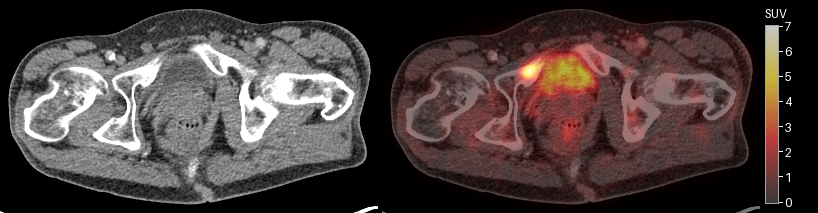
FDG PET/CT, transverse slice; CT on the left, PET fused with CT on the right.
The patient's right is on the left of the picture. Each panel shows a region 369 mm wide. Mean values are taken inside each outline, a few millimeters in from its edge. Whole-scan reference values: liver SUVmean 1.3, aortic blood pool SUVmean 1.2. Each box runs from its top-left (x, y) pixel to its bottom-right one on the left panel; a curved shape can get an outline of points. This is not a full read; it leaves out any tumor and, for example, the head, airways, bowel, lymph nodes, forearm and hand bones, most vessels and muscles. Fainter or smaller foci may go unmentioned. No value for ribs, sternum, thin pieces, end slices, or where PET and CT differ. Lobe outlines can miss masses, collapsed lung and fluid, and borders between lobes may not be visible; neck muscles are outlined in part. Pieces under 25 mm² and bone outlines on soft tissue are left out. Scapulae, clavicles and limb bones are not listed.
Pelvis.
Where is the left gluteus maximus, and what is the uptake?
At (208, 124) to (347, 182); SUVmean 0.5.
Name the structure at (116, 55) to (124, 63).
Right iliac or femoral vein.
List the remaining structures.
Right gluteus maximus: (34, 146) to (173, 186); SUVmean 0.5
Left iliac or femoral vein: (243, 41) to (256, 54)
Right iliac or femoral artery: (106, 50) to (115, 59)
Left hip bone: outline (204, 42) (254, 71) (248, 83) (249, 96) (252, 99) (258, 95) (265, 97) (277, 109) (275, 118) (257, 141) (246, 142) (241, 137) (243, 72) (232, 65) (225, 75) (210, 70) (190, 50); SUVmean 1.1
Left iliac or femoral artery: (256, 38) to (265, 48)
Right iliopsoas: (80, 55) to (104, 69); SUVmean 0.5
Right hip bone: outline (158, 56) (160, 64) (153, 81) (134, 94) (133, 124) (139, 147) (129, 150) (98, 141) (95, 132) (108, 120) (122, 117) (126, 111) (126, 100) (114, 87) (112, 79) (121, 72) (142, 68); SUVmean 0.9 away from the focus
Coccyx or lowest sacrum: (189, 165) to (194, 173)
Left iliopsoas: (270, 43) to (305, 68); SUVmean 0.6
Focal uptake in the right hip bone, at (141, 64) to (155, 77): peak SUV 6.4 in this picture.
Further areas of uptake in the abdomen or pelvis: (164, 58) to (207, 86); peak SUV 5.3 in this picture.